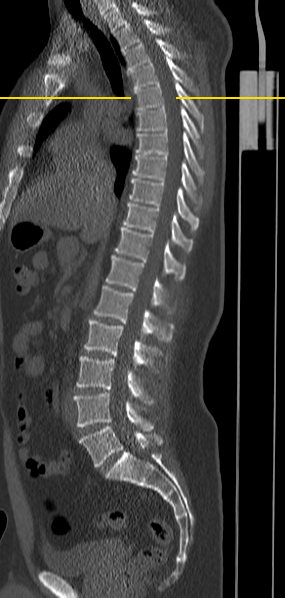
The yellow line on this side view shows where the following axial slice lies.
The slice is at T5.
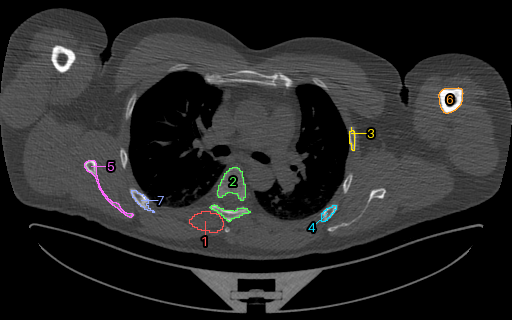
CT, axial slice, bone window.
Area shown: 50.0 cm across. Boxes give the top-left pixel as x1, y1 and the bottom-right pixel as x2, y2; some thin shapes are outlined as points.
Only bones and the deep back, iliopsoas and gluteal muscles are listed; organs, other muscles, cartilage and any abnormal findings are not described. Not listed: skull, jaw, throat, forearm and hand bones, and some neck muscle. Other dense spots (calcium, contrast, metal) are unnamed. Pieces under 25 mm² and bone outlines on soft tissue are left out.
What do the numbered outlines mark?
1: right deep back muscles
2: T5 vertebra
3: left 3rd rib
4: left 5th rib
5: right scapula
6: left humerus
7: right 5th rib
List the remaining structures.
Left 2nd rib: x1=314 y1=79 x2=327 y2=89
Left 4th rib: x1=343 y1=174 x2=351 y2=193
Right 2nd rib: x1=169 y1=64 x2=185 y2=70
Right 3rd rib: x1=126 y1=94 x2=134 y2=120
Right 4th rib: x1=121 y1=148 x2=126 y2=169
Sternum: x1=213 y1=69 x2=276 y2=86
Right humerus: x1=51 y1=45 x2=75 y2=72
Left scapula: outline 381,187 385,190 384,196 372,199 357,219 332,231 328,229 331,226 354,219 365,206 371,191
Left deep back muscles: x1=234 y1=218 x2=265 y2=240